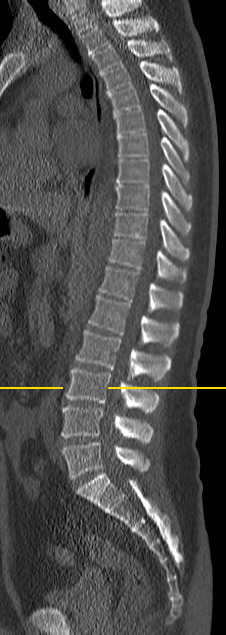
Sagittal CT along the spine; the yellow line, broken over the vertebra, marks the level of the next picture.
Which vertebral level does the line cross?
Level: L3.
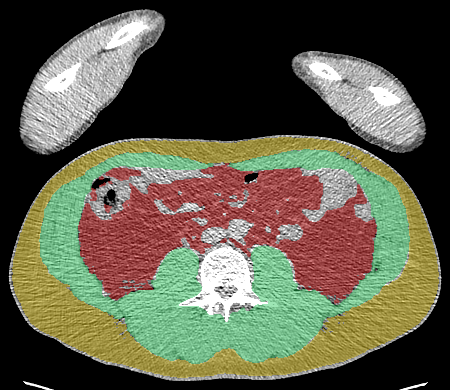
CT, axial slice, soft-tissue window, with three tissues tinted.
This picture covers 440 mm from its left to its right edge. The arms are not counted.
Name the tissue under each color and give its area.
Green: skeletal muscle, 258 cm²
Red: visceral fat, 211 cm²
Yellow: subcutaneous fat, 229 cm²